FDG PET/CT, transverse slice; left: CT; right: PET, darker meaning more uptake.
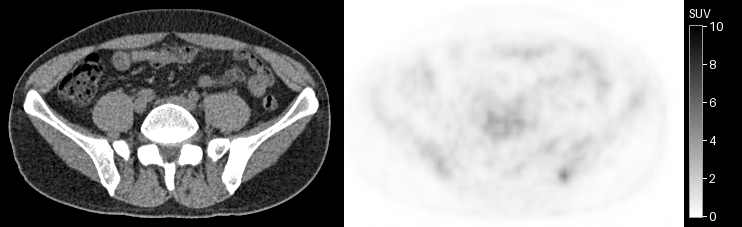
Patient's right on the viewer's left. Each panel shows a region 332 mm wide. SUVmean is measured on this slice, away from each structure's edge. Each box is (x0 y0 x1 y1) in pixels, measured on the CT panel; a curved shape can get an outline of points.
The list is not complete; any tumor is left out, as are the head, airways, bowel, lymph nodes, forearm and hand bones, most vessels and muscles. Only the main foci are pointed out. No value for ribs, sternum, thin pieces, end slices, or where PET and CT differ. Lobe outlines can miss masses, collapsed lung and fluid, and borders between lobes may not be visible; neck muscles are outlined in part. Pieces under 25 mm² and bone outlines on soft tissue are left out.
The slice passes through the pelvis.
Left iliac artery: (189 90 199 100). Right iliac artery at (138 89 153 100). Left iliac vein at (169 96 196 111). Right iliac vein: (134 98 146 112). The left paraspinal muscles are at (178 169 222 205), mean SUV 0.7. The right paraspinal muscles are at (121 164 163 203), mean SUV 0.7. The left gluteus medius is at outline 300,118 307,119 302,134 268,168 253,177 246,177 247,164 261,145, mean SUV 0.4. Right gluteus medius, outline 35,118 83,150 93,162 96,175 89,177 69,165 34,128 32,119, mean SUV 0.9. Left psoas muscle (201 93 246 129): mean SUV 0.8. Left iliacus muscle: (240 119 274 135). The right psoas muscle is at (94 92 133 132), mean SUV 0.9. Right iliacus muscle at (67 122 93 135). The left iliac bone is at outline 305,88 312,88 318,101 316,110 265,139 250,154 240,183 230,194 222,175 230,157 231,143 254,137 278,123, mean SUV 1.1. Right iliac bone outline 30,89 37,92 48,110 67,127 82,137 106,141 118,175 112,194 102,185 95,163 85,149 45,120 24,110: mean SUV 1.2. Sacrum (207 138 229 160) and (113 141 129 159) and (138 146 154 154) and (188 146 201 154): mean SUV 1.0. Vertebra, (141 104 197 142) and (181 150 195 163) and (144 152 161 165) and (165 164 174 189), mean SUV 2.4.